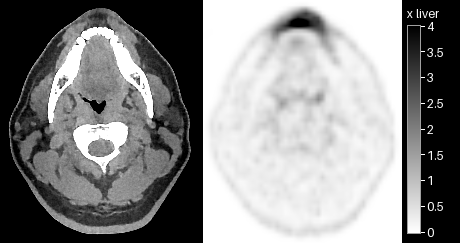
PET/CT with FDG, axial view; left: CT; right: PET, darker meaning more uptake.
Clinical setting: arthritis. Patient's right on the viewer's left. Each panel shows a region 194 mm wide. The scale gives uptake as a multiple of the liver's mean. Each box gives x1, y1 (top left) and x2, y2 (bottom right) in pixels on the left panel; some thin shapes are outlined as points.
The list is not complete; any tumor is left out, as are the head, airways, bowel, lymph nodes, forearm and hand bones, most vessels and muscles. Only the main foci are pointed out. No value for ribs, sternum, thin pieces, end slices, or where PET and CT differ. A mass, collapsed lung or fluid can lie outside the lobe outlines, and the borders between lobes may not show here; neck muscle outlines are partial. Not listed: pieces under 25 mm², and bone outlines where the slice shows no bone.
Level of the upper cervical spine.
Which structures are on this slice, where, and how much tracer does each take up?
| Structure | Location | Uptake |
|---|---|---|
| cervical vertebra | x1=73 y1=122 x2=127 y2=172 | mean uptake 0.5 times the liver's |
An area of increased uptake lies at the level of the upper neck, over 4 cm in front of the spine, near the midline, covering x1=67 y1=9 x2=126 y2=44; peak above 4 times the liver's mean, the top of the scale. There is a focus of increased uptake at the level of the upper neck, left of the midline, in front of the spine (peak uptake 1.8 times the liver's mean), at x1=112 y1=94 x2=119 y2=101.